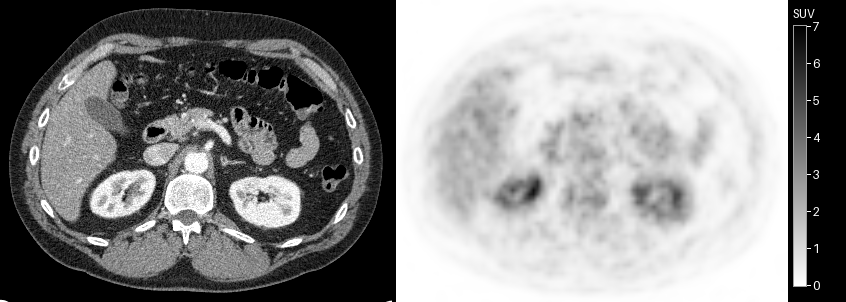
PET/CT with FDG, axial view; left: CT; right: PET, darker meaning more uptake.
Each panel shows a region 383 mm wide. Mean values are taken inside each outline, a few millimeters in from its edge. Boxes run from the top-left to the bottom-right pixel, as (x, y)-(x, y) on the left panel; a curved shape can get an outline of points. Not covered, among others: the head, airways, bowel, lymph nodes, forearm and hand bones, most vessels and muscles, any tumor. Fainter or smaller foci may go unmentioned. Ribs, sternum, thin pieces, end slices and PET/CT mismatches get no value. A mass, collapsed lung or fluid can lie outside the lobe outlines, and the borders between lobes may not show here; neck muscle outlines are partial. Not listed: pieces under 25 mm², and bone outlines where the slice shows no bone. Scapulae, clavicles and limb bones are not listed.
The slice passes through the abdomen.
On this slice:
- Left adrenal gland: (221, 156)-(243, 166)
- Gallbladder: (84, 96)-(126, 134); SUVmean 1.9, similar to the liver
- Left kidney: (230, 176)-(300, 226); SUVmean 3.0, above the liver
- Right kidney: (90, 170)-(155, 217); SUVmean 3.3, above the liver
- Liver: (41, 61)-(117, 221) and (139, 55)-(157, 61); SUVmean 2.0
- Pancreas: (165, 107)-(212, 137); SUVmean 2.2, similar to the liver
- Aorta: (184, 152)-(207, 172); SUVmean 2.0, similar to the liver
- Inferior vena cava: (144, 142)-(177, 165); SUVmean 2.1, similar to the liver
- Portal and splenic vein: outline (205, 119) (211, 119) (223, 127) (231, 138) (231, 143) (227, 145) (214, 129) (198, 126) (198, 122)
- Left deep back muscles: (190, 232)-(264, 277); SUVmean 0.8
- Right deep back muscles: (105, 230)-(180, 272); SUVmean 0.7
- Vertebra: (164, 175)-(212, 212) and (173, 221)-(200, 243); SUVmean 2.5
- Right ribs: (59, 75)-(72, 89) and (39, 109)-(47, 125) and (30, 146)-(38, 163) and (41, 199)-(52, 215) and (136, 220)-(155, 231) and (87, 236)-(107, 245)
- Left ribs: (345, 110)-(355, 126) and (353, 147)-(361, 163) and (335, 204)-(346, 221) and (223, 229)-(254, 242) and (281, 239)-(301, 246)
On PET there is increased uptake at (239, 188)-(250, 202) and (276, 189)-(285, 206), in or next to the left kidney (highest among them: peak SUV 5.1 in this picture). On PET there is increased uptake at (114, 186)-(120, 192) and (127, 178)-(144, 201), in or next to the right kidney (highest among them: peak SUV 6.6 in this picture).